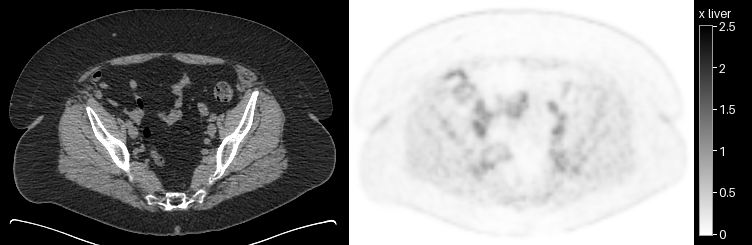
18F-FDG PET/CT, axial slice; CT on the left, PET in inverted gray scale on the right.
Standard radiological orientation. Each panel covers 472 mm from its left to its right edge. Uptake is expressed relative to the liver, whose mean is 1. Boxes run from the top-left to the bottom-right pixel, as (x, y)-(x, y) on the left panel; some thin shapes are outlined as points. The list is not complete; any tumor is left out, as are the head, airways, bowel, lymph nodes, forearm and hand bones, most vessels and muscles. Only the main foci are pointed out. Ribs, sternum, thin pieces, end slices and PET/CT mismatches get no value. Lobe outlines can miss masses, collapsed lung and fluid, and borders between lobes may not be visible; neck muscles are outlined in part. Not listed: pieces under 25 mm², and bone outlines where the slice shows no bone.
Pelvic level.
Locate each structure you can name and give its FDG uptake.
On this slice:
Left iliac artery: (210, 114)-(215, 120)
Right iliac artery: (125, 119)-(131, 126)
Left iliac vein: (207, 123)-(215, 135)
Right iliac vein: (128, 126)-(137, 137)
Left gluteus maximus: outline (278, 152) (282, 154) (284, 166) (277, 176) (211, 206) (205, 205) (205, 198) (233, 177); mean uptake 0.3 times the liver's
Right gluteus maximus: outline (63, 154) (104, 175) (129, 184) (144, 199) (146, 207) (136, 207) (121, 198) (94, 190) (71, 179) (59, 168) (59, 157); mean uptake 0.3 times the liver's
Left gluteus medius: (235, 101)-(281, 168); mean uptake 0.3 times the liver's
Right gluteus medius: outline (66, 110) (73, 110) (81, 135) (94, 151) (114, 167) (113, 171) (80, 161) (66, 152) (61, 140) (61, 121); mean uptake 0.3 times the liver's
Left gluteus minimus: outline (260, 96) (267, 99) (267, 105) (263, 109) (259, 124) (253, 134) (244, 143) (241, 143) (251, 125) (256, 101); mean uptake 0.3 times the liver's
Right gluteus minimus: outline (76, 108) (83, 110) (93, 134) (107, 150) (108, 157) (103, 156) (92, 145) (82, 130); mean uptake 0.3 times the liver's
Left iliopsoas: (215, 91)-(251, 136); mean uptake 0.2 times the liver's
Right iliopsoas: outline (90, 99) (122, 121) (124, 136) (121, 139) (113, 136) (104, 126) (89, 105); mean uptake 0.3 times the liver's
Left ilium: outline (255, 91) (258, 93) (250, 125) (239, 141) (232, 160) (223, 173) (212, 181) (216, 171) (218, 148) (239, 124); mean uptake 0.4 times the liver's
Right ilium: outline (87, 107) (96, 114) (102, 126) (124, 144) (129, 154) (129, 170) (126, 171) (115, 163) (108, 149) (94, 134); mean uptake 0.4 times the liver's
Sacrum: (146, 189)-(205, 209); mean uptake 0.3 times the liver's